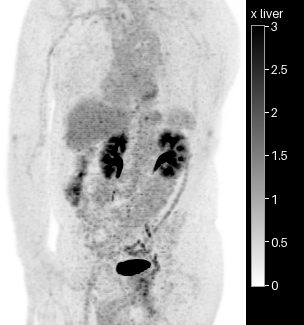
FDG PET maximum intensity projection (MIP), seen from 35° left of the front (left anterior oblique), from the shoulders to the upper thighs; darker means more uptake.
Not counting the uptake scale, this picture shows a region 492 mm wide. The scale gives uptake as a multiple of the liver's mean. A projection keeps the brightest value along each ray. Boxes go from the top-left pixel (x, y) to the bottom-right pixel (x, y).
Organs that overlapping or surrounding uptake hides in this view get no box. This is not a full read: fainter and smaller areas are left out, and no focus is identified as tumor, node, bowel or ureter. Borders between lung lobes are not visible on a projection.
Heart, (97, 63) to (159, 112), peak uptake 2.1 times the liver's mean. Liver (62, 97) to (139, 156): projected value about 1.3 x the liver's mean. Spleen (157, 106) to (197, 135): projected value about 0.9 x the liver's mean. Left kidney, (151, 128) to (190, 182), peak above 3 times the liver's mean, the top of the scale. Right kidney (95, 129) to (131, 181): peak above 3 times the liver's mean, the top of the scale. The urinary bladder is at (113, 254) to (152, 278), peak above 3 times the liver's mean, the top of the scale.
Further areas of uptake project over the abdomen or pelvis at (71, 185) to (81, 195) and (76, 170) to (85, 180); highest among them: peak above 3 times the liver's mean, the top of the scale.